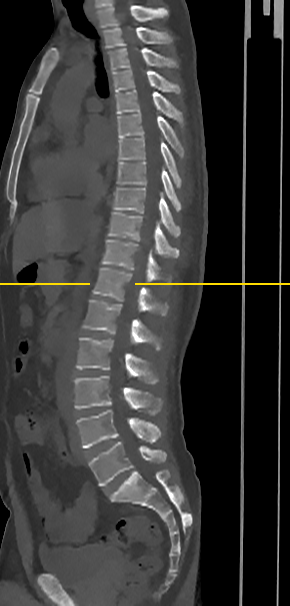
The yellow line on this side view shows where the following axial slice lies.
Level: T12.
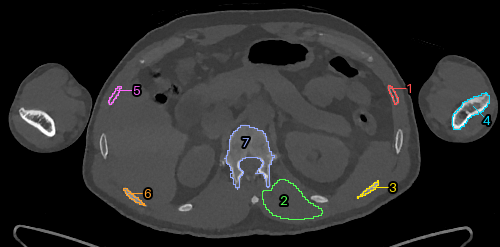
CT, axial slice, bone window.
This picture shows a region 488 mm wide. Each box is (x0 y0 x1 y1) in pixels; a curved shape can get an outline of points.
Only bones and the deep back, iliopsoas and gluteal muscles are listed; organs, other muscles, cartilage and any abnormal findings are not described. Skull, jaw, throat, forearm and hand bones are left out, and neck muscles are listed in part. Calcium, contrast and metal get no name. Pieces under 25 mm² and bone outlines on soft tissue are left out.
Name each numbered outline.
1: left rib 8
2: left paraspinal muscles
3: left rib 10
4: left humerus
5: right rib 8
6: right rib 10
7: T12
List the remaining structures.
Part of T11: (252 196 257 201)
Left rib 9: (396 128 402 153)
Left rib 11: (311 195 327 202)
Right rib 9: (100 133 107 158)
Right rib 11: (178 203 192 210)
Right humerus: (18 107 56 137)
Right paraspinal muscles: (191 182 248 222)